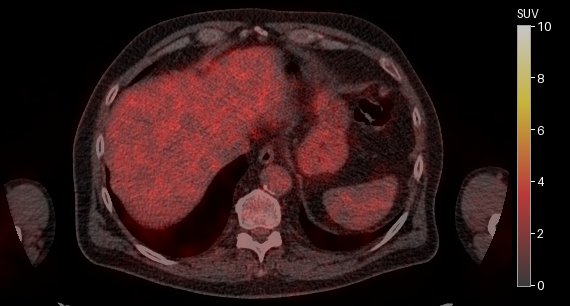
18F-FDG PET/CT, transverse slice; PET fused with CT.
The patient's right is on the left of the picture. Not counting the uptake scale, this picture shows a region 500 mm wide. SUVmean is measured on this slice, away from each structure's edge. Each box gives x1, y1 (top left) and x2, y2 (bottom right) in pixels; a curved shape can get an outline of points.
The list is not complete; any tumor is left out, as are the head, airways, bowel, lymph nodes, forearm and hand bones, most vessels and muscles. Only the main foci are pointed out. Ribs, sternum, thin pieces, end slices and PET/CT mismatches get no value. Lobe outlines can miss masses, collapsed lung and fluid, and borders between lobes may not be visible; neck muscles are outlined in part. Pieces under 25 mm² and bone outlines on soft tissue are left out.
Level of the lung bases and upper abdomen.
Liver x1=104 y1=46 x2=294 y2=226: mean SUV 2.4. The lower lobe of the left lung is at outline 301,210 309,223 335,237 364,237 388,224 390,226 356,248 326,250 312,242 301,223. Lower lobe of the right lung outline 240,157 247,163 247,168 231,190 227,219 213,242 199,253 174,256 155,250 129,231 112,202 111,192 125,216 140,229 168,231 194,213 221,170: mean SUV 0.6. The spleen is at x1=323 y1=175 x2=397 y2=230, mean SUV 1.6. The stomach with its contents is at x1=297 y1=89 x2=351 y2=174 and x1=283 y1=60 x2=297 y2=82, mean SUV 2.2. Aorta, x1=260 y1=164 x2=291 y2=194, mean SUV 1.9. IVC, x1=224 y1=135 x2=248 y2=159, mean SUV 1.5. The left paraspinal muscles are at x1=266 y1=249 x2=333 y2=277, mean SUV 0.7. Right paraspinal muscles x1=192 y1=251 x2=256 y2=279: mean SUV 0.8. Left humerus at x1=489 y1=214 x2=498 y2=228. The vertebrae (parts of two levels) are at x1=237 y1=192 x2=280 y2=228 and x1=269 y1=231 x2=279 y2=237 and x1=238 y1=232 x2=250 y2=237 and outline 238,237 260,244 279,237 280,242 277,245 269,246 260,262 260,258 253,248 238,245, mean SUV 1.4. The right ribs are at x1=106 y1=84 x2=117 y2=103 and x1=97 y1=135 x2=102 y2=156 and x1=101 y1=187 x2=111 y2=209 and x1=135 y1=244 x2=173 y2=263. Left ribs at x1=381 y1=63 x2=399 y2=79 and x1=414 y1=107 x2=419 y2=123 and x1=415 y1=155 x2=422 y2=177 and x1=372 y1=212 x2=407 y2=250.